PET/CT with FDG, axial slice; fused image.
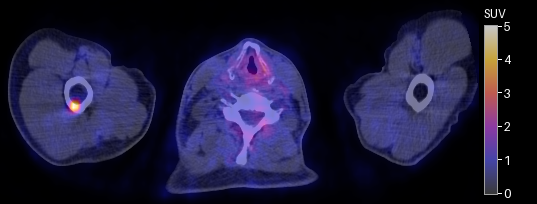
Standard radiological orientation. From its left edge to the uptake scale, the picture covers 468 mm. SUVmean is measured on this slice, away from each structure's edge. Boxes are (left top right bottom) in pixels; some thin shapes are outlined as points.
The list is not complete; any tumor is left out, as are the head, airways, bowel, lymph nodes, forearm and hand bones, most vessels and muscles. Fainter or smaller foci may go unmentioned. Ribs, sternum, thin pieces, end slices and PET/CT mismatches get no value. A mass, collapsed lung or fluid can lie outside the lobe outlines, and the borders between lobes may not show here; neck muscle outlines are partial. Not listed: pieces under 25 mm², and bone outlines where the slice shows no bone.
Level of the middle cervical spine.
Left deep back muscles (part), (253 138 270 160), SUVmean 0.9. The right deep back muscles (part) are at (207 130 235 157), SUVmean 0.8. Left humerus, (406 73 433 111), SUVmean 0.4. Right humerus, (65 76 92 113), SUVmean 1.3. Cervical vertebrae (parts of two levels) outline 231,94 264,97 271,100 268,107 272,111 282,109 281,113 276,121 262,125 246,142 239,123 225,116 236,111 220,99 235,105 237,99 and (223 108 235 115) and (237 143 247 164): SUVmean 1.0.